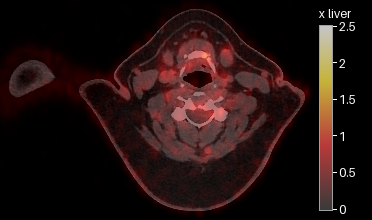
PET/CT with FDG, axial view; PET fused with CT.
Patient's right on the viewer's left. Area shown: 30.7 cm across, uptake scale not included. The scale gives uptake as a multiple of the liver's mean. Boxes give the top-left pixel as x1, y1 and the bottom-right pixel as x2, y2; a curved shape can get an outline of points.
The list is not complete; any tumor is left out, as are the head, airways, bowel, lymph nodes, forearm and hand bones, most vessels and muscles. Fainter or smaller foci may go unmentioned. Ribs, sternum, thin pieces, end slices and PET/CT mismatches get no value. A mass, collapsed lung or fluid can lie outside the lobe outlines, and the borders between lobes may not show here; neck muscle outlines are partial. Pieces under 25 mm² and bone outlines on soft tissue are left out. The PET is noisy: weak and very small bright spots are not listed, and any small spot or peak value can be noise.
Middle of the neck.
Outlined structures:
- Cervical vertebra: x1=173 y1=96 x2=225 y2=129